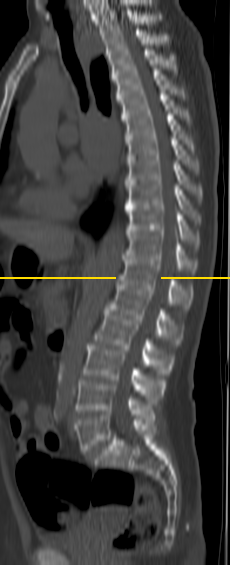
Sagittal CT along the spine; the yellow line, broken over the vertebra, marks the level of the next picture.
The slice is at T12.
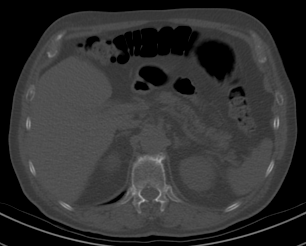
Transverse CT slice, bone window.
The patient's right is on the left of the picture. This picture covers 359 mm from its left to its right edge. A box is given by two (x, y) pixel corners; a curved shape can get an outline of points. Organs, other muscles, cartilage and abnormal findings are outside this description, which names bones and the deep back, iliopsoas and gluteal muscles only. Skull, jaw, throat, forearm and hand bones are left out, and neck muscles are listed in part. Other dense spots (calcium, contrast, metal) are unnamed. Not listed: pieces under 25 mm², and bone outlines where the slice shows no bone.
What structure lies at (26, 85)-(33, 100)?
Right 8th rib.
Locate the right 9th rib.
At (26, 118)-(29, 129).
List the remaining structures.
Left 10th rib: (266, 161)-(273, 176)
Right 10th rib: (29, 161)-(35, 175)
T12 vertebra: (131, 157)-(167, 212)
Left 8th rib: (276, 94)-(282, 104)
Left deep back muscles: (158, 205)-(215, 226)
Right deep back muscles: (88, 206)-(146, 227)
Left 12th rib: (167, 188)-(181, 201)
Right 11th rib: (59, 201)-(72, 210)
Left 9th rib: (274, 117)-(278, 129)
Left 11th rib: (225, 203)-(240, 211)
Right 12th rib: (117, 190)-(132, 204)